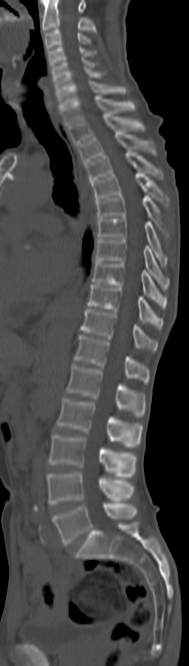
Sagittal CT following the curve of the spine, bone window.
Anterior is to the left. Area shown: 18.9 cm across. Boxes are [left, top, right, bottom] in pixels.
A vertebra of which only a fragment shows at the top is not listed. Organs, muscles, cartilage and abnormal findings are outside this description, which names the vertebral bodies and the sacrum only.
Vertebral levels from the top down:
- C2: [42, 0, 59, 29] (only partly shown)
- C3: [45, 31, 60, 45]
- C4: [49, 50, 62, 62]
- C5: [52, 65, 67, 77]
- C6: [55, 78, 72, 89]
- C7: [58, 90, 76, 105]
- T1: [61, 105, 82, 122]
- T2: [71, 123, 91, 141]
- T3: [79, 141, 101, 160]
- T4: [87, 158, 110, 178]
- T5: [94, 177, 119, 197]
- T6: [97, 198, 124, 216]
- T7: [98, 219, 126, 236]
- T8: [96, 240, 126, 260]
- T9: [94, 264, 124, 284]
- T10: [91, 286, 121, 308]
- T11: [84, 312, 115, 335]
- T12: [77, 339, 107, 365]
- L1: [68, 369, 101, 395]
- L2: [58, 399, 93, 428]
- L3: [50, 435, 85, 464]
- L4: [49, 471, 82, 502]
- L5: [55, 507, 90, 542]
- Sacrum and coccyx: [75, 522, 171, 656]